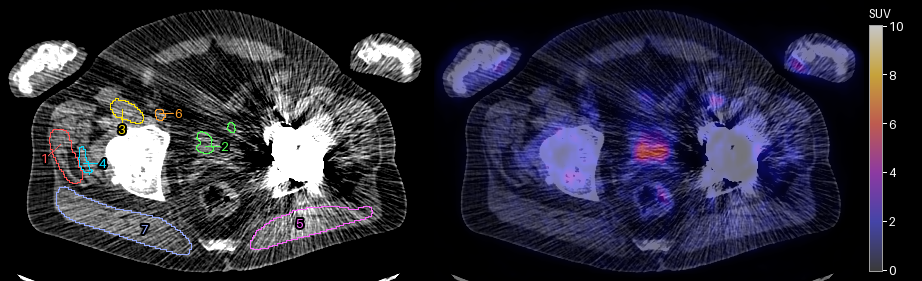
[18F]FDG PET/CT, axial view; left: CT; right: fused PET/CT.
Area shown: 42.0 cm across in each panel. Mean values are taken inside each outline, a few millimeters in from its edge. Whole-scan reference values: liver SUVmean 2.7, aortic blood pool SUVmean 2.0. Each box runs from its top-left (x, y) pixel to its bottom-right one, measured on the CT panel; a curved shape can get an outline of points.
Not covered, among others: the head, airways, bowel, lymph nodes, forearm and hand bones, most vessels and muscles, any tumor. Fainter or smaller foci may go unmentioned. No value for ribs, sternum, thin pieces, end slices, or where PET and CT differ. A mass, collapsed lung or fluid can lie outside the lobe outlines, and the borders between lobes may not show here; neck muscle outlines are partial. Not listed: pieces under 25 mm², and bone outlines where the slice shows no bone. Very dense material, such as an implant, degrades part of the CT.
Pelvis.
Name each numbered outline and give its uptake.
1: right gluteus medius, SUVmean about 0.7
2: urinary bladder, peak SUV 6.0 in this picture
3: right iliopsoas, SUVmean about 0.9
4: right gluteus minimus
5: left gluteus maximus, SUVmean about 1.1
6: right external iliac or femoral vein
7: right gluteus maximus, SUVmean about 0.7
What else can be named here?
Left external iliac or femoral artery: (281, 95) to (291, 105)
Right external iliac or femoral artery: (147, 101) to (154, 109)
Left hip bone: (263, 112) to (323, 197); SUVmean about 1.0
Right hip bone around the acetabulum: (115, 124) to (169, 200); SUVmean about 1.9
Coccyx or lowest sacrum: (204, 240) to (235, 249)
Left femur: (272, 127) to (325, 191); SUVmean about 0.6
Right femur: (104, 133) to (151, 175); SUVmean about 1.6
On PET there is increased uptake at (202, 141) to (233, 160), in or next to the urinary bladder (peak SUV 6.4 in this picture).